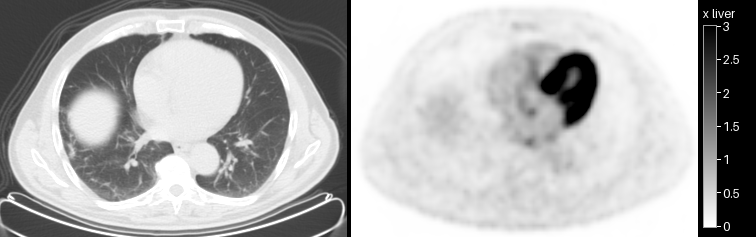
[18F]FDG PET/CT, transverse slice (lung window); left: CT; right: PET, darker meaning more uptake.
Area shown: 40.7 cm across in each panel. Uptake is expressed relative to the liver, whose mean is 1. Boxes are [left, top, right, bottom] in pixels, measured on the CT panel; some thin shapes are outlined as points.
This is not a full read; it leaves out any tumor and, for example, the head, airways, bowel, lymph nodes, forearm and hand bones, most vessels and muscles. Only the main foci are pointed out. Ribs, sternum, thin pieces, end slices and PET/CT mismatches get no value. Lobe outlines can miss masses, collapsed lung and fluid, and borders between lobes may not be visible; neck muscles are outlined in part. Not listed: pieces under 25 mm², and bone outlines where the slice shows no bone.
Lower chest and upper abdomen.
On this slice:
Liver: [74, 101, 110, 136]
Left lower lobe: [196, 107, 290, 197]; mean uptake 0.3 times the liver's
Right lower lobe: [59, 108, 173, 201]; mean uptake 0.4 times the liver's
Right middle lobe: [59, 33, 172, 114]; mean uptake 0.2 times the liver's
Left upper lobe: outline 203,33 222,34 225,37 245,40 259,48 281,79 287,106 269,106 249,118 229,124 240,111 247,93 247,66 237,52 189,36; mean uptake 0.2 times the liver's
Myocardium: outline 218,55 229,56 237,62 242,84 232,111 223,120 214,123 212,119 228,100 233,87 231,69 227,64 221,63 203,86 190,85 189,82; over 3 x liver, where the scale ends
Left atrium: [154, 104, 211, 140]; mean uptake 0.9 times the liver's
Right atrium: [133, 63, 168, 117]; mean uptake 0.8 times the liver's
Left ventricle: [184, 64, 233, 118]; mean uptake 2.4 times the liver's
Right ventricle: [156, 42, 217, 83]; mean uptake 1.0 times the liver's
Aorta: [191, 143, 218, 174]; mean uptake 0.7 times the liver's
Left deep back muscles: [181, 203, 218, 216]; mean uptake 0.4 times the liver's
Right deep back muscles: [138, 202, 171, 216]; mean uptake 0.5 times the liver's
Left scapula: [294, 141, 319, 167]
Right scapula: outline 32,150 37,152 47,167 59,180 65,183 66,186 59,184 44,167 38,165 34,161
Sternum: [156, 20, 184, 32]
Vertebrae (parts of two levels): outline 167,158 178,158 184,162 189,173 188,188 203,204 187,198 166,198 149,204 164,188 159,169 and [172, 200, 181, 211]
Right ribs: [52, 72, 65, 107] and [53, 128, 62, 154] and [64, 164, 81, 189] and outline 159,181 161,188 143,204 120,208 105,208 100,205 137,197 149,191
Left ribs: [271, 56, 288, 90] and [289, 113, 296, 139] and [274, 151, 288, 179] and outline 192,180 202,190 214,195 233,199 252,196 255,199 247,204 207,201 191,188